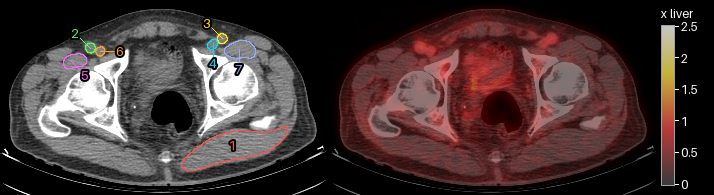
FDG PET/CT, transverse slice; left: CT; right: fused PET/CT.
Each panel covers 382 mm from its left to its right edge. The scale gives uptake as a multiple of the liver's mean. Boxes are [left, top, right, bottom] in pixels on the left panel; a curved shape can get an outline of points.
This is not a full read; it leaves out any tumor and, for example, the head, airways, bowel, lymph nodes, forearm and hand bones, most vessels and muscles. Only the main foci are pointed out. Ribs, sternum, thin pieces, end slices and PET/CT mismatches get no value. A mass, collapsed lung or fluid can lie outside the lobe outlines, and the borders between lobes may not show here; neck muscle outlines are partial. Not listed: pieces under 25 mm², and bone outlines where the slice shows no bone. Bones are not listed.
Pelvic level.
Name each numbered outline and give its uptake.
1: left gluteus maximus, mean uptake 0.3 times the liver's
2: right femoral artery
3: left femoral artery
4: left femoral vein
5: right iliopsoas, mean uptake 0.3 times the liver's
6: right femoral vein
7: left iliopsoas, mean uptake 0.3 times the liver's
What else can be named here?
Urinary bladder: [137, 61, 159, 84]; peak uptake 1.2 times the liver's mean
Right gluteus maximus: [48, 137, 149, 174]; mean uptake 0.3 times the liver's
Left gluteus minimus: [259, 84, 271, 108]